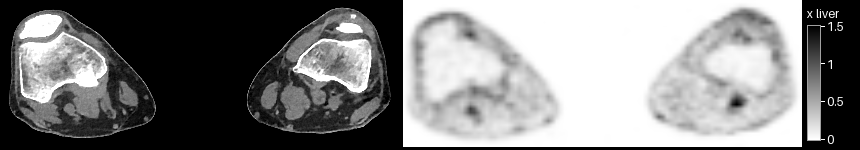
18F-FDG PET/CT, axial view; left: CT; right: PET, darker meaning more uptake.
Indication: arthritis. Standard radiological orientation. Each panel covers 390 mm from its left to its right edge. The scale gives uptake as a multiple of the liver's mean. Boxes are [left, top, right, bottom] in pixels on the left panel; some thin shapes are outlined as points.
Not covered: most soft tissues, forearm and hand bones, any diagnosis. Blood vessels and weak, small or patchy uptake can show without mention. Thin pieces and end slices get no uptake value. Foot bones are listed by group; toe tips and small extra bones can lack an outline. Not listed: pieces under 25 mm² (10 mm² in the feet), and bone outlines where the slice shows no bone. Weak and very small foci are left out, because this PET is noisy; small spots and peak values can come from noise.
Level of the knees.
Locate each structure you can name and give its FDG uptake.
[{"structure": "left femur", "location": "[294, 38, 371, 92]", "uptake": "mean uptake 0.1 times the liver's"}, {"structure": "right femur", "location": "[19, 32, 107, 103]", "uptake": "mean uptake 0.1 times the liver's"}, {"structure": "left patella", "location": "[337, 15, 364, 32]"}, {"structure": "right patella", "location": "[19, 13, 61, 38]", "uptake": "mean uptake 0.3 times the liver's"}]
Focal uptake in the left knee region, at [327, 95, 341, 107]: peak over 1.5 x liver, where the scale ends. A blood vessel, other physiologic uptake, inflammation or a lesion can look like this.